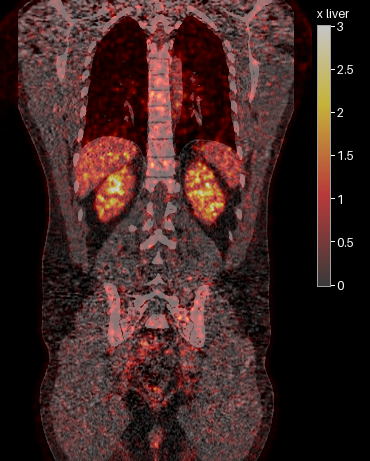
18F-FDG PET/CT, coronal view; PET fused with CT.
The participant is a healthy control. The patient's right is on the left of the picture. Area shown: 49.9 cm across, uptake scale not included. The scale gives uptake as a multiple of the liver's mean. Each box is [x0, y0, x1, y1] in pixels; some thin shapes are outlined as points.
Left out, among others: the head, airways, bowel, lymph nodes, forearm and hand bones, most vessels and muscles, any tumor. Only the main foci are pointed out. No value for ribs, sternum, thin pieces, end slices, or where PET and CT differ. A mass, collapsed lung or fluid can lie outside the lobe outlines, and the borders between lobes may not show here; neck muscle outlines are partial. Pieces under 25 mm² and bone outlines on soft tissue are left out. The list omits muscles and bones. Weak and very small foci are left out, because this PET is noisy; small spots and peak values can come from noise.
The plane lies in the back part of the trunk.
Left kidney, [185, 164, 223, 224], mean uptake 1.6 times the liver's. The right kidney is at [95, 170, 132, 221], mean uptake 1.6 times the liver's. The liver is at [77, 138, 135, 199], here 1.0 times the whole liver's mean. Left lower lobe, [175, 63, 235, 154], mean uptake 0.4 times the liver's. Right lower lobe, [82, 61, 146, 154], mean uptake 0.4 times the liver's. Left upper lobe [174, 18, 228, 85]: mean uptake 0.4 times the liver's. The right upper lobe is at [91, 19, 145, 82], mean uptake 0.3 times the liver's. Spleen [203, 143, 237, 188]: mean uptake 0.9 times the liver's. The aorta is at [172, 60, 182, 115], mean uptake 0.7 times the liver's.
On PET there is increased uptake at [193, 190, 212, 195], [205, 183, 210, 188] and [210, 203, 213, 210], in or next to the left kidney (brightest of these: peak above 3 times the liver's mean, the top of the scale). Increased uptake in or close to the right kidney lies at [98, 196, 103, 199], [108, 176, 123, 194] and [110, 199, 114, 202]; brightest of these: peak above 3 times the liver's mean, the top of the scale.